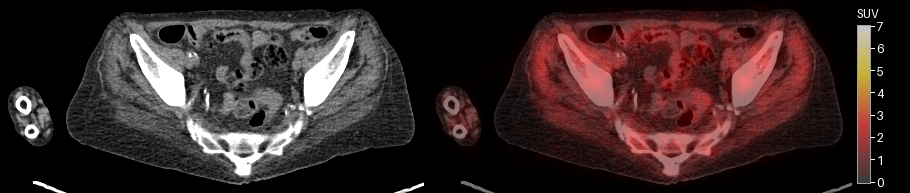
PET/CT with FDG, axial view; left: CT; right: fused PET/CT.
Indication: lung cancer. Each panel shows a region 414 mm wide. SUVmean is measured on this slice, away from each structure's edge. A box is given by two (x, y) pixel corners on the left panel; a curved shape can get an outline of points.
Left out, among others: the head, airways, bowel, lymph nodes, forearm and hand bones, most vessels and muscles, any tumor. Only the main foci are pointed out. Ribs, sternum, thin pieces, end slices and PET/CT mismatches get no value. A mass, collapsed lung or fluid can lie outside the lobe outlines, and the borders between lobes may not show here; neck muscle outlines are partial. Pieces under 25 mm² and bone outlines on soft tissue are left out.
Pelvis.
Left iliac artery at (295, 48)-(302, 56). The right iliac artery is at (186, 49)-(196, 58). Left iliac vein at (292, 57)-(300, 70). Right iliac vein at (186, 57)-(196, 67). Left gluteus maximus, outline (366, 99) (373, 100) (376, 105) (370, 115) (302, 152) (292, 152) (294, 143) (318, 123) (344, 113), SUVmean 1.2. The right gluteus maximus is at outline (111, 99) (170, 123) (196, 143) (199, 155) (189, 155) (118, 121) (109, 108), SUVmean 1.1. The left gluteus medius is at outline (371, 42) (379, 57) (376, 84) (357, 101) (323, 113) (338, 92) (362, 73) (366, 65) (366, 48), SUVmean 1.8. Right gluteus medius (104, 46)-(142, 102): SUVmean 1.8. Left gluteus minimus, outline (360, 36) (370, 40) (361, 67) (341, 90) (334, 93) (332, 89) (348, 68) (354, 55) (355, 40), SUVmean 1.3. Right gluteus minimus, outline (118, 39) (127, 43) (137, 68) (156, 92) (157, 99) (144, 93) (121, 64), SUVmean 1.4. The left iliopsoas is at outline (343, 23) (350, 28) (324, 58) (311, 67) (301, 64) (298, 59) (300, 49) (321, 45) (333, 37), SUVmean 1.8. The right iliopsoas is at outline (131, 25) (140, 26) (155, 42) (184, 52) (184, 65) (172, 68) (158, 58) (132, 31), SUVmean 2.2. The left ilium is at (305, 31)-(354, 107) and (294, 122)-(302, 133), SUVmean 1.9. Right ilium (131, 34)-(184, 107) and (188, 119)-(196, 132): SUVmean 1.9. Sacrum, outline (197, 126) (213, 134) (226, 153) (229, 143) (218, 136) (244, 133) (273, 137) (291, 126) (293, 132) (279, 155) (263, 153) (250, 163) (247, 175) (238, 175) (235, 172) (237, 166) (224, 153) (203, 150) (195, 136), SUVmean 1.8.